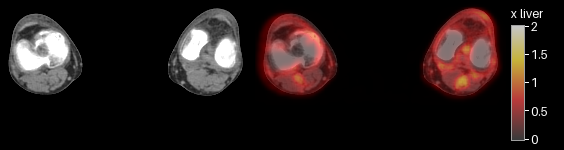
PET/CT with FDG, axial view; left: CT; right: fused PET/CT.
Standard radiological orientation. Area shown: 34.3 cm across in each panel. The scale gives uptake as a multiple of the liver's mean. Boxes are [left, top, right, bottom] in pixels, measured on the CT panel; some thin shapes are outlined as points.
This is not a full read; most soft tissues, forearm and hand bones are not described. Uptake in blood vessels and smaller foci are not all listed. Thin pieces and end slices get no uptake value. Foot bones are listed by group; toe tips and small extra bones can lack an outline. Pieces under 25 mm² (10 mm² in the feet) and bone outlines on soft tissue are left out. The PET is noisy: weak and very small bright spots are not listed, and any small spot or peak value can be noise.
Knee region.
Structures:
Left femur: [181, 29, 208, 61] and [214, 37, 235, 68]; mean uptake 0.1 times the liver's
Right tibia: [14, 31, 67, 70]; mean uptake 0.2 times the liver's